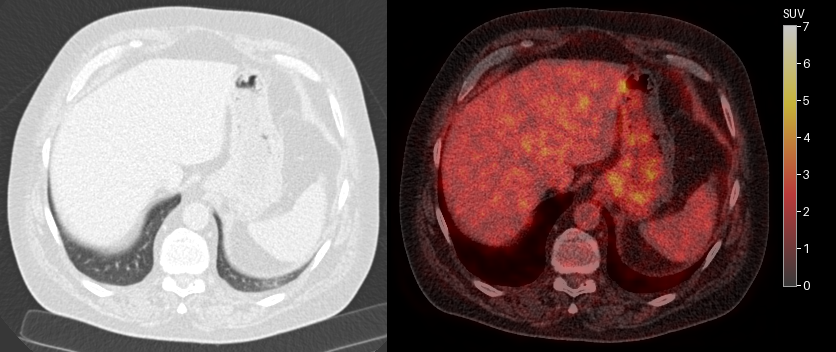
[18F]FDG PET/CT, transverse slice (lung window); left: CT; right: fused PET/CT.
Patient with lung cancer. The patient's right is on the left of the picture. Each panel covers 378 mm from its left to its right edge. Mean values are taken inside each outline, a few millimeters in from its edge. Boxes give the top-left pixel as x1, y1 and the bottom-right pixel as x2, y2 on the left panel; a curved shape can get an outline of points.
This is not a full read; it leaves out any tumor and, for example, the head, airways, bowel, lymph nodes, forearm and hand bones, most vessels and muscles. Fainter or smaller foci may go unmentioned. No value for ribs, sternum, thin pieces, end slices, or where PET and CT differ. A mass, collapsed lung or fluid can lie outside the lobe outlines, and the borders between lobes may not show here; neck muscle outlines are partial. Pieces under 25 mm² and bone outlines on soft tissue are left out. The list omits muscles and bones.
Level of the lung bases and upper abdomen.
The liver is at x1=51 y1=58 x2=236 y2=245, SUVmean 2.2. Left lower lobe at outline 214,214 221,221 225,259 240,274 254,278 282,277 306,263 308,265 295,279 270,290 237,290 217,271 219,227. The right lower lobe is at outline 48,189 54,216 65,233 82,246 105,254 124,251 135,243 146,215 157,203 174,195 181,199 165,215 156,232 151,247 153,263 150,271 138,282 112,285 86,276 69,260 49,208, SUVmean 0.5. The spleen is at x1=248 y1=174 x2=327 y2=260, SUVmean 1.9. The stomach is at x1=205 y1=67 x2=282 y2=219, SUVmean 2.1; within 1 cm of its outline or inside it: peak SUV 4.3 in this picture. The aorta is at x1=183 y1=203 x2=208 y2=229, SUVmean 1.7. Inferior vena cava at x1=152 y1=172 x2=170 y2=186.